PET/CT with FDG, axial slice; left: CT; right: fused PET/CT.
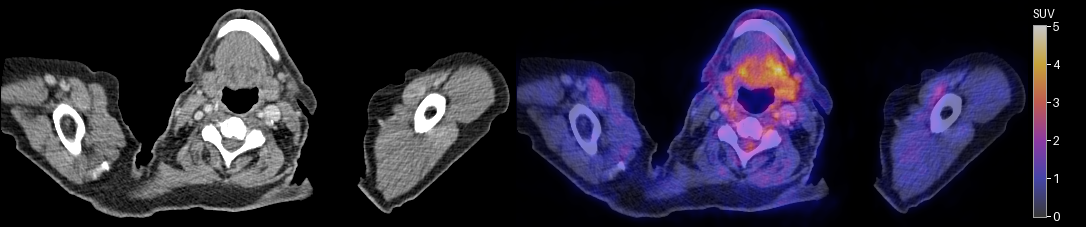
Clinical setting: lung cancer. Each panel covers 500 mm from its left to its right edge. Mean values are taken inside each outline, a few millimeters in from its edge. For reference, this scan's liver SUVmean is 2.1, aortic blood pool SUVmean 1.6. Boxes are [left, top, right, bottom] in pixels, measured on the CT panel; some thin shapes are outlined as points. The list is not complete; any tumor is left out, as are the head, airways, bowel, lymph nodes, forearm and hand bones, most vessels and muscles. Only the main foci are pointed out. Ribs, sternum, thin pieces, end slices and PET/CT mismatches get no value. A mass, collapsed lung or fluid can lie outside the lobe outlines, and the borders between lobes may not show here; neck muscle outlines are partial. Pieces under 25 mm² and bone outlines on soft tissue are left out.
Level of the middle cervical spine.
| Structure | Location | Uptake |
|---|---|---|
| left humerus | [414, 93, 445, 133] | SUVmean 0.7 |
| right humerus | [53, 104, 85, 155] | SUVmean 0.9 |
| right scapula | [93, 163, 107, 176] | - |
| cervical vertebrae (parts of two levels) | [227, 117, 243, 137] and [221, 122, 227, 135] and [203, 126, 220, 139] and [248, 131, 258, 137] and outline 209,137 219,140 222,148 231,153 240,149 248,138 263,138 263,142 244,149 226,165 220,149 208,139 | - |
An area of increased uptake lies at the level of the middle of the neck, left of the midline, in front of the spine, covering [222, 56, 281, 99]; peak SUV 4.6 in this picture. A focus of increased uptake lies at the level of the middle of the neck, right of the midline, in front of the spine, at [211, 77, 215, 95]; peak SUV 3.3 in this picture.